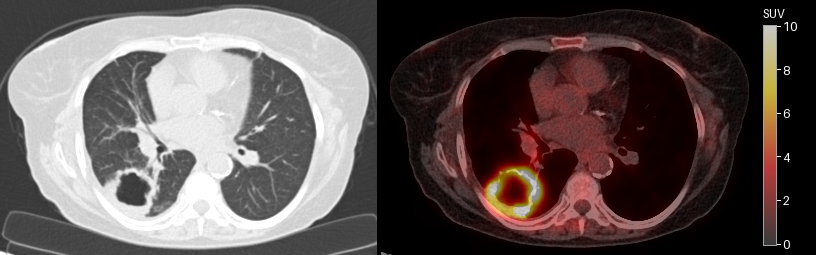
PET/CT with FDG, transverse slice (lung window); left: CT; right: fused PET/CT.
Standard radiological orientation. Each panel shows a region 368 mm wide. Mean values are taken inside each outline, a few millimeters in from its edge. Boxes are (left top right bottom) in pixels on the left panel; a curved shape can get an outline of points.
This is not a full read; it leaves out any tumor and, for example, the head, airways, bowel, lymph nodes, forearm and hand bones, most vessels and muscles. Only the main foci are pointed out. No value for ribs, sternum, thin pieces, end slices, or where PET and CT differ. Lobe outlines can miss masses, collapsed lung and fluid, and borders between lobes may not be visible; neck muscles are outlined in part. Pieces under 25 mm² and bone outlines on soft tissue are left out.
Chest.
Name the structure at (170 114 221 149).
Left atrium, SUVmean 1.6.
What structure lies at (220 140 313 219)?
Left lower lobe, SUVmean 0.5.
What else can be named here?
Myocardium: (222 93 239 104)
Right atrium: (148 71 170 113); SUVmean 1.6
Right scapula: (55 144 74 176)
Aorta: (171 85 204 113) and (208 153 232 176); SUVmean 1.6
Right ribs: (111 48 124 58) and (74 79 87 106) and (76 136 85 176) and outline 99,194 114,210 137,222 152,222 165,216 179,204 182,196 186,205 165,227 133,229 103,206
Left ribs: (251 43 259 49) and (283 60 304 78) and (313 105 322 139) and outline 303,188 304,192 295,207 270,226 236,226 215,204 219,195 233,214 259,222 289,207
Right deep back muscles: (168 220 196 236)
Left upper lobe: (223 48 315 149); SUVmean 0.5
Right lower lobe: (159 150 195 210) and (90 147 143 183); SUVmean 0.9
Right middle lobe: (82 51 164 155); SUVmean 0.6
Right ventricle: (180 56 227 92); SUVmean 1.5
Left deep back muscles: (205 222 233 235)
Sternum: (170 37 205 48)
Vertebrae (parts of two levels): outline 205,177 216,185 212,206 227,224 220,224 213,216 206,215 211,205 204,198 197,198 192,204 196,215 176,224 183,211 190,206 188,187 191,180 198,179 193,180 195,186 189,189 199,191 201,187 202,191 210,186 and (197 217 202 232)
An area of increased uptake lies in the right lung field, in or next to the right lower lobe, covering (101 147 164 221); peak above SUV 10, the top of the scale. A focus of increased uptake lies at the edge of the right deep back muscles, at (193 222 198 226); peak SUV 2.9 in this picture. At the edge of a vertebra, degenerative change or muscle can take up FDG; infection, inflammation or a tumor can look the same.